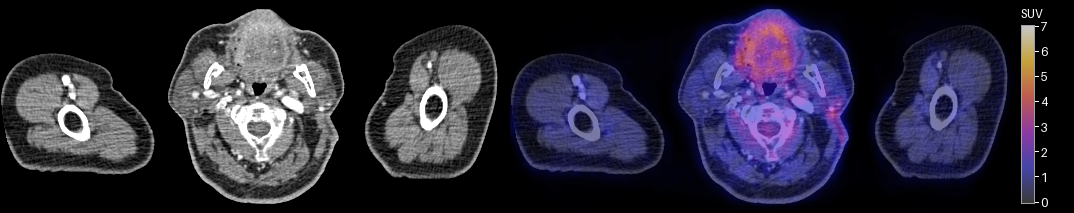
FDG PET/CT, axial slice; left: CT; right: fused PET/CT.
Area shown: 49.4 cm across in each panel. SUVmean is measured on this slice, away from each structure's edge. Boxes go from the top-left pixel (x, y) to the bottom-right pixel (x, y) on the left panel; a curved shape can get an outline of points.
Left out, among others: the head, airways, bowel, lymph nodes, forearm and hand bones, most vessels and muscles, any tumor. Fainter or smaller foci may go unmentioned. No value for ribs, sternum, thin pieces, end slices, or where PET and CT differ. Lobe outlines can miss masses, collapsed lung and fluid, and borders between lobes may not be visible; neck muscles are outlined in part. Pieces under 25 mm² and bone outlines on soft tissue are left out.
Level of the upper cervical spine.
[{"structure": "left humerus", "location": "(420, 85) to (446, 130)", "uptake": "mean SUV 0.6"}, {"structure": "right humerus", "location": "(58, 104) to (89, 141)", "uptake": "mean SUV 0.6"}, {"structure": "cervical vertebrae (parts of two levels)", "location": "(216, 101) to (225, 109) and (235, 104) to (284, 160) and (232, 106) to (238, 119)", "uptake": "mean SUV 2.0"}]